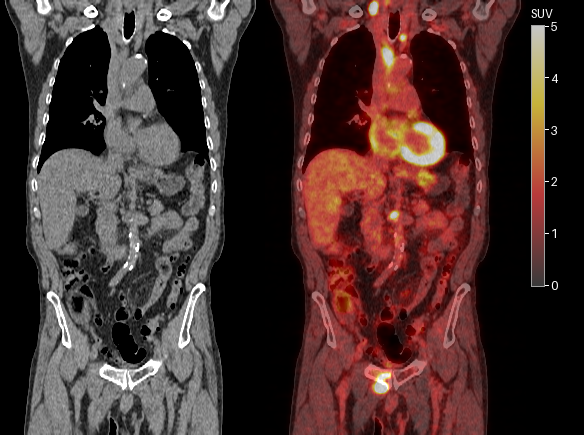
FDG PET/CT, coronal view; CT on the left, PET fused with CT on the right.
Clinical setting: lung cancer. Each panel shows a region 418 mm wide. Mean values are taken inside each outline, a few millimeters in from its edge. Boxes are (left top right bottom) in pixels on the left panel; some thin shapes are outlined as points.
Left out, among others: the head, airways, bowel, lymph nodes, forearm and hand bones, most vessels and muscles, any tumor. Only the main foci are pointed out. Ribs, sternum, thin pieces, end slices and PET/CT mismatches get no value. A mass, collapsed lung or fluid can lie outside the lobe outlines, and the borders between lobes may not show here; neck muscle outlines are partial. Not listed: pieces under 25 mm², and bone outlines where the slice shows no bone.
The plane lies in the middle of the trunk.
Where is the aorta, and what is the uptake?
At (118 58 145 87) and (126 216 138 267) and (129 120 139 128); mean SUV 1.7.
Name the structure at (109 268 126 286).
Right common iliac artery, mean SUV 1.3.
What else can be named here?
Lower lobe of the right lung: (38 131 104 170); mean SUV 0.4
Left humerus: (207 0 228 20); mean SUV 0.4
Left iliopsoas muscle: (162 298 190 380); mean SUV 1.0
Left lobe of the thyroid: (135 0 143 29); mean SUV 1.5
Pulmonary artery: (122 86 154 110); mean SUV 1.7
Left external iliac or femoral vein: (154 345 160 355)
Right humerus: (36 0 49 14)
Left clavicle: (157 9 170 20); mean SUV 0.6
Bladder: (122 364 132 366)
Right iliopsoas muscle: (59 315 87 380); mean SUV 1.0
Left gluteus medius: (200 322 207 338)
Lower lobe of the left lung: (181 126 207 158); mean SUV 0.3
Left pubis: (127 360 159 389); mean SUV 1.2
Right external iliac or femoral vein: (90 349 97 359)
Upper lobe of the left lung: (145 32 203 136); mean SUV 0.4
Right pubis: (100 364 126 389); mean SUV 1.9 outside the focus
Right external iliac or femoral artery: (92 343 96 348)
Gallbladder: (75 204 87 216); mean SUV 1.0
Right clavicle: (84 6 96 16); mean SUV 0.5
Right iliac bone: outline 49,291 58,296 58,303 67,328 70,346 65,346 62,342 62,330 57,320 55,307 47,297 47,292; mean SUV 1.0
Left ventricle: (138 127 172 156); mean SUV 3.0
Pancreas: (96 206 117 243) and (148 201 162 215); mean SUV 1.7
Right lobe of the thyroid: (115 0 122 29); mean SUV 1.4
Right atrium: (104 120 133 155); mean SUV 2.4
Left external iliac or femoral artery: (154 339 159 344)
Left iliac bone: outline 196,283 201,283 204,290 198,294 192,306 188,342 184,346 179,346 179,334 181,333 186,307 191,289 196,286; mean SUV 0.9
Liver: (38 148 120 248); mean SUV 2.2
Left ribs: (162 30 176 35) and (182 41 190 48) and (195 62 199 72) and (199 81 204 89) and (201 97 205 108) and (204 118 209 128) and (207 137 211 149) and (210 157 215 170) and (212 180 215 192)
Middle lobe of the right lung: (46 111 104 136); mean SUV 0.6
Left atrium: (137 127 148 140)
Right gluteus minimus: (50 309 56 338)
Portal or splenic vein: (100 197 115 209) and (88 189 94 196) and (146 199 150 203)
Right ribs: (82 24 93 31) and (66 37 72 46) and (55 60 58 68) and (49 79 54 85) and (46 94 50 104) and (43 114 47 125) and (38 133 44 143) and (33 156 37 166) and (31 178 36 190)
Left gluteus minimus: (191 304 202 342); mean SUV 0.8
IVC: (106 150 122 171); mean SUV 1.6
Upper lobe of the right lung: (49 26 109 117); mean SUV 0.4
Heart muscle: outline 156,122 162,122 172,127 180,141 178,155 174,160 166,164 151,164 138,155 138,142 148,156 165,157 171,153 173,139 164,128 151,126; above the display maximum of SUV 5
Stomach with its contents: (137 171 183 194); mean SUV 1.9
A focus of increased uptake lies in the lower neck, right of the midline, at (103 2 112 14); peak above the display maximum of SUV 5. There is a focus of increased uptake over the right pubis (peak above the display maximum of SUV 5), at (109 373 124 393). There is a focus of increased uptake in the chest, near the midline, next to the aorta (peak above the display maximum of SUV 5), at (116 45 128 65). A focus of increased uptake lies in the chest, near the midline, at (134 34 140 40); peak above the display maximum of SUV 5.
There is increased uptake at (125 212 132 218) (peak above the display maximum of SUV 5).